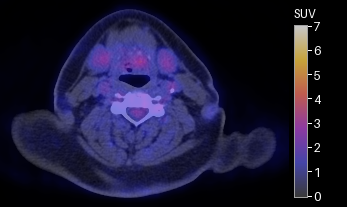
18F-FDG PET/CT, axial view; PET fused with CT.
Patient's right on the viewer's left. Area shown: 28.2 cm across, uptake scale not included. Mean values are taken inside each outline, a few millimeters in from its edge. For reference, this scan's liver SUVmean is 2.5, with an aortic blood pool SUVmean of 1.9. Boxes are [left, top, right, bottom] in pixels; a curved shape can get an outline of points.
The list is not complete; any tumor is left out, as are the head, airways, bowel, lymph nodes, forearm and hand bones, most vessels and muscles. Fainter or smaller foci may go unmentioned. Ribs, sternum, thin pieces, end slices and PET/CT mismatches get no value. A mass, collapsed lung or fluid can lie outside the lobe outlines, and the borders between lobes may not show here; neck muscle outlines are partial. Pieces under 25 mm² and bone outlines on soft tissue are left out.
Level of the middle cervical spine.
Cervical vertebra at [111, 92, 163, 124].